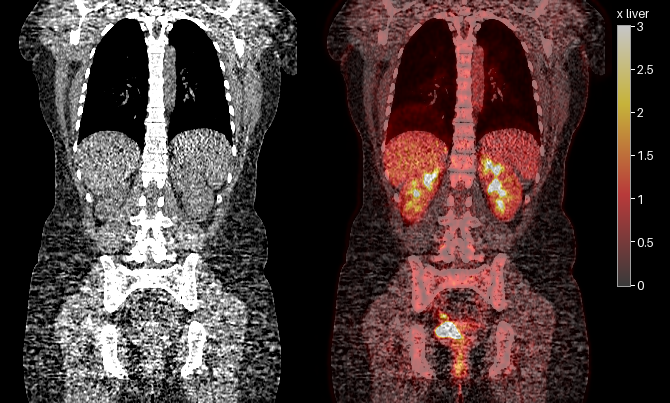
18F-FDG PET/CT, coronal view; CT on the left, PET fused with CT on the right.
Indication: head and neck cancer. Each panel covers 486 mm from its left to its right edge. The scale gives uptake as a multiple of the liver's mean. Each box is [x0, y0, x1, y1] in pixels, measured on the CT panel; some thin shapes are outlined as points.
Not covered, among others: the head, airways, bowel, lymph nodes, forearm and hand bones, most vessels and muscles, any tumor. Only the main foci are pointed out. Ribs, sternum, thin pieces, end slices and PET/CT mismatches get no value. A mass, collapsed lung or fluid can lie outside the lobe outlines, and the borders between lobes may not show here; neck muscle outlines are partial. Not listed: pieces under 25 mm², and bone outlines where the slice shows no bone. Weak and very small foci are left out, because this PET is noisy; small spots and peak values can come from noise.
The plane lies in the back part of the trunk.
Anatomy and uptake:
- Left kidney: [172, 164, 211, 222]; about 1.9 x liver
- Right kidney: [95, 185, 125, 219]; about 1.6 x liver
- Liver: [77, 132, 138, 195]; here 1.3 times the whole liver's mean away from the focus
- Lower lobe of the left lung: [167, 60, 229, 143]; about 0.3 x liver
- Lower lobe of the right lung: [78, 60, 147, 151]; about 0.4 x liver
- Upper lobe of the left lung: [167, 21, 222, 83]; about 0.2 x liver
- Upper lobe of the right lung: [89, 21, 145, 81]; about 0.2 x liver
- Spleen: [172, 130, 229, 190]; about 0.9 x liver
- Aorta: [163, 48, 175, 115]; about 0.8 x liver
- Left paraspinal muscles: [161, 0, 175, 11]; about 0.4 x liver
- Right paraspinal muscles: [136, 0, 151, 14]; about 0.4 x liver
- Left gluteus maximus: [212, 293, 245, 402]; about 0.3 x liver
- Right gluteus maximus: [58, 295, 90, 402]; about 0.3 x liver
- Left gluteus medius: [195, 261, 224, 321]; about 0.3 x liver
- Right gluteus medius: [81, 261, 103, 317] and [75, 319, 81, 329]; about 0.3 x liver
- Left psoas muscle: [166, 183, 175, 211]
- Right psoas muscle: outline 137,176 139,176 138,187 131,209 128,210 127,207 129,201 131,200 131,191
- Left pelvic bone: [180, 321, 205, 377]; about 0.6 x liver
- Left iliac bone: [179, 254, 197, 310]; about 0.8 x liver
- Right pelvic bone: [100, 324, 124, 377]; about 0.7 x liver
- Right iliac bone: [100, 255, 120, 311]; about 0.7 x liver
- Sacrum: [114, 264, 184, 301]; about 0.8 x liver
- Left scapula: outline 231,0 240,0 235,11 230,16 233,34 242,41 242,53 240,56 234,46 231,25 219,14 228,8 and [207, 9, 213, 12]; about 0.5 x liver
- Right scapula: outline 74,0 81,0 87,7 96,7 101,4 99,8 87,12 84,16 80,23 76,44 70,41 70,31 74,31 78,27 81,16; about 0.5 x liver
- Vertebrae (parts of 18 levels): [154, 0, 158, 3] and [151, 6, 161, 14] and [136, 12, 154, 24] and [157, 12, 174, 22] and [159, 22, 165, 39] and [147, 23, 151, 33] and [148, 35, 153, 39] and [148, 40, 163, 52] and [148, 54, 163, 65] and [149, 67, 162, 80] and [149, 81, 162, 93] and [148, 94, 163, 106] and [145, 108, 163, 121] and [145, 123, 165, 135] and [143, 138, 166, 151] and [141, 154, 165, 170] and [142, 173, 165, 187] and [138, 196, 145, 206] and [157, 196, 163, 206] and [129, 211, 172, 236] and [135, 230, 164, 253] and [124, 246, 144, 261] and [153, 246, 175, 261]; about 0.8 x liver
- Right ribs: [126, 12, 136, 18] and [101, 23, 111, 34] and [140, 23, 145, 30] and [145, 38, 147, 43] and [90, 48, 94, 58] and [85, 69, 88, 78] and [82, 84, 86, 91] and [80, 95, 84, 102] and [78, 107, 81, 115] and [76, 120, 79, 129] and [73, 142, 76, 151] and [77, 170, 80, 178] and [86, 193, 89, 200]
- Left ribs: outline 176,12 185,13 185,15 189,18 197,19 205,26 205,28 201,28 200,25 190,20 189,18 176,17 and [167, 25, 171, 30] and [213, 42, 219, 52] and [220, 62, 223, 71] and [223, 81, 227, 88] and [225, 92, 229, 99] and [228, 106, 232, 115] and [230, 122, 233, 132] and [232, 145, 235, 154] and [227, 173, 230, 182] and [217, 195, 220, 201]
On PET there is increased uptake at [175, 160, 197, 197] and [187, 199, 196, 211], in or next to the left kidney (highest among them: peak above the display maximum of 3 x liver). Increased uptake in or close to the right kidney lies at [100, 188, 112, 197], [101, 202, 103, 206] and [115, 169, 129, 190]; brightest of these: peak above the display maximum of 3 x liver.
Focal uptake over the liver, at [104, 180, 107, 185]: up to 2.4 x liver.
There is increased uptake at [127, 321, 153, 339] (peak above the display maximum of 3 x liver).